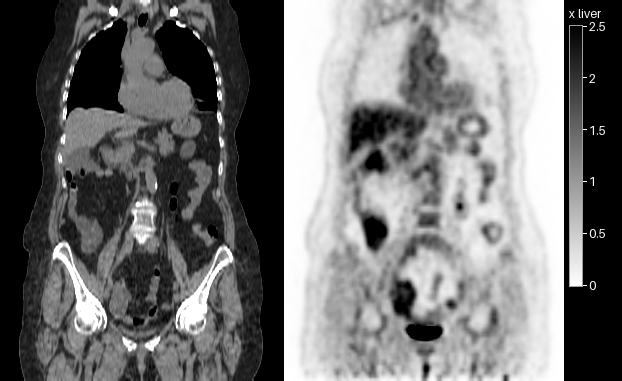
[18F]FDG PET/CT, coronal reformat; left: CT; right: PET, darker meaning more uptake.
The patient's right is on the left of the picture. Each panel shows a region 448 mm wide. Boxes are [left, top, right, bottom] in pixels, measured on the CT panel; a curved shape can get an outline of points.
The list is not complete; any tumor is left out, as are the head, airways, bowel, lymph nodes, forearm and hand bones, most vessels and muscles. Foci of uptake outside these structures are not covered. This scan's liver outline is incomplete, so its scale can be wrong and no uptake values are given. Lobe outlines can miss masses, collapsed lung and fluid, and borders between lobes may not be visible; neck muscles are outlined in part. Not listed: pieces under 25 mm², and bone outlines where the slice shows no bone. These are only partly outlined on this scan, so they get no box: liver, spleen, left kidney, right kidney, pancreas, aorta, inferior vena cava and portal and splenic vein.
The plane lies in the middle of the trunk.
Structures:
Urinary bladder: [122, 328, 157, 336]
Gallbladder: [65, 147, 86, 168]
Left lower lobe: [198, 103, 216, 111]
Right lower lobe: [67, 94, 122, 111]
Right middle lobe: [70, 78, 119, 102]
Left upper lobe: [156, 22, 217, 102]
Right upper lobe: [72, 19, 126, 83]
Stomach: [171, 116, 198, 136]
Left thyroid lobe: [150, 9, 152, 18]
Myocardium: outline 168,78 180,78 190,87 193,105 183,118 159,118 156,112 152,111 151,103 154,103 162,112 182,112 186,108 188,100 180,83 166,83 165,86 158,86 161,81 167,81
Right atrium: [117, 84, 149, 115]
Left ventricle: [150, 84, 187, 111]
Right ventricle: [146, 109, 157, 118]
Left iliac artery: [173, 281, 177, 289]
Left common iliac artery: [154, 237, 159, 243]
Right iliac artery: [115, 247, 126, 264] and [107, 275, 111, 286]
Left iliac vein: [145, 237, 155, 252]
Left external iliac vein: [173, 290, 179, 302]
Right iliac vein: [124, 231, 132, 249]
Right external iliac vein: [103, 287, 109, 299]
Pulmonary artery: [144, 56, 162, 74]
Left gluteus medius: [220, 265, 238, 318]
Right gluteus medius: [43, 262, 61, 321]
Left gluteus minimus: [210, 275, 223, 318]
Right gluteus minimus: [59, 269, 74, 318]
Left iliopsoas: outline 169,244 173,244 177,252 182,256 189,278 198,269 201,269 205,262 212,259 210,271 204,280 198,284 189,299 181,299 180,287 177,283 172,256 169,252 and [196, 328, 213, 352]
Right iliopsoas: outline 119,228 118,243 113,253 109,274 102,287 100,299 95,299 78,274 75,259 79,259 88,272 96,272 103,247 106,246 108,240 114,236 and [70, 334, 84, 352]
Left ilium and acetabulum: outline 219,247 227,247 231,253 231,261 223,264 222,268 219,268 212,278 205,300 206,311 191,311 188,318 183,322 183,327 175,327 178,309 185,300 189,300 190,297 194,296 202,281 209,274
Left pubic bone: [145, 337, 159, 349]
Right ilium and acetabulum: outline 58,244 68,244 74,268 85,284 88,293 97,300 105,312 106,327 97,327 97,319 93,318 92,314 89,314 88,311 79,311 76,308 78,300 75,296 73,278 65,262 61,258 54,258 54,250
Right pubic bone: [122, 337, 135, 349]
Left clavicle: [171, 9, 176, 15]
Right clavicle: [110, 9, 116, 15]
Left femur: [184, 312, 205, 333]
Right femur: [75, 309, 96, 333]
Vertebrae (parts of four levels): [142, 0, 149, 2] and [139, 200, 151, 205] and [132, 209, 154, 230] and [135, 234, 149, 243]
Right ribs: [104, 22, 111, 30] and [89, 34, 94, 40] and [76, 50, 79, 58] and [70, 66, 72, 74] and [65, 81, 69, 86] and [63, 94, 66, 102] and [63, 109, 66, 118] and [61, 134, 64, 143] and [59, 153, 61, 161] and [62, 178, 64, 183]
Left ribs: [177, 22, 184, 27] and [194, 31, 198, 36] and [207, 47, 212, 55] and [214, 62, 217, 71] and [216, 78, 220, 83] and [217, 91, 221, 99] and [217, 112, 221, 124] and [219, 137, 223, 146] and [219, 162, 222, 174]